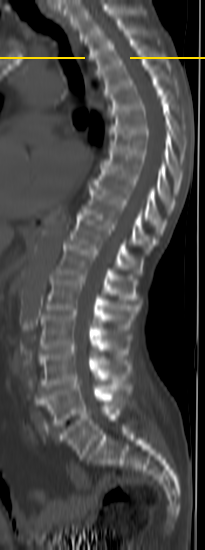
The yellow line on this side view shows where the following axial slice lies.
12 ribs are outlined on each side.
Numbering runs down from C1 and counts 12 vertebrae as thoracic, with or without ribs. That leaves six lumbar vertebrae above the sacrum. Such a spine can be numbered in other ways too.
The slice is at T4.
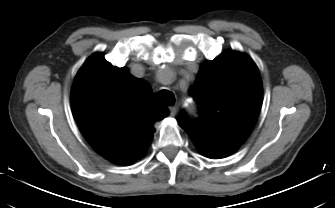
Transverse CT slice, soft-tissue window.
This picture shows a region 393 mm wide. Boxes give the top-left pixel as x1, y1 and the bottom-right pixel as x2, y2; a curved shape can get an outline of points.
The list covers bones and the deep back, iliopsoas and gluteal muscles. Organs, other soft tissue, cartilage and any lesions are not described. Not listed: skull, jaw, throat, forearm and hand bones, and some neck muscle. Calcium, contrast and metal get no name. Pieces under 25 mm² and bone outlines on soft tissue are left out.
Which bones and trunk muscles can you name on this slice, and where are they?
Labeled structures:
T4 vertebra: x1=158 y1=121 x2=182 y2=147 and x1=159 y1=159 x2=180 y2=184
Part of T5: x1=174 y1=151 x2=202 y2=169 and x1=142 y1=163 x2=157 y2=173 and x1=156 y1=152 x2=167 y2=160
Sternum: x1=133 y1=35 x2=156 y2=49 and x1=170 y1=35 x2=191 y2=50
Left clavicle: x1=181 y1=46 x2=196 y2=59
Right clavicle: x1=135 y1=45 x2=150 y2=59
Left scapula: outline 283,107 295,109 283,116 278,137 257,155 254,164 256,169 227,173 246,164 277,135 280,111
Right scapula: outline 40,108 51,111 53,130 68,153 87,172 102,173 103,176 90,177 78,172 77,164 52,134 50,119 47,115 39,112
Left deep back muscles: x1=177 y1=165 x2=200 y2=182
Right deep back muscles: x1=143 y1=165 x2=168 y2=183
Right ribs: x1=94 y1=44 x2=105 y2=50 and x1=112 y1=50 x2=126 y2=66 and x1=72 y1=59 x2=83 y2=75 and x1=65 y1=102 x2=83 y2=144 and outline 154,151 156,151 155,154 137,172 122,173 112,171 113,168 135,165 147,158
Left ribs: x1=201 y1=38 x2=218 y2=59 and x1=231 y1=42 x2=242 y2=50 and x1=250 y1=52 x2=262 y2=69 and x1=260 y1=92 x2=269 y2=125 and outline 185,142 191,152 209,160 220,160 233,156 244,149 245,151 237,160 228,164 206,166 186,151